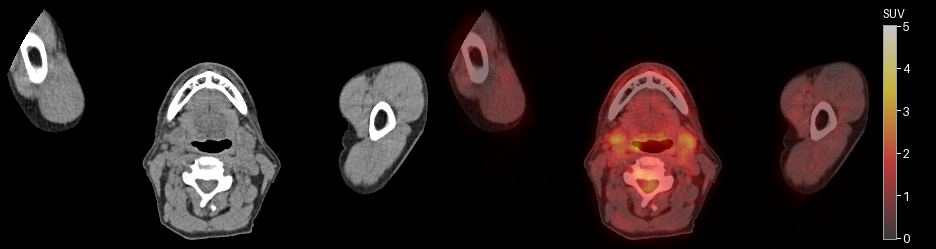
[18F]FDG PET/CT, transverse slice; left: CT; right: fused PET/CT.
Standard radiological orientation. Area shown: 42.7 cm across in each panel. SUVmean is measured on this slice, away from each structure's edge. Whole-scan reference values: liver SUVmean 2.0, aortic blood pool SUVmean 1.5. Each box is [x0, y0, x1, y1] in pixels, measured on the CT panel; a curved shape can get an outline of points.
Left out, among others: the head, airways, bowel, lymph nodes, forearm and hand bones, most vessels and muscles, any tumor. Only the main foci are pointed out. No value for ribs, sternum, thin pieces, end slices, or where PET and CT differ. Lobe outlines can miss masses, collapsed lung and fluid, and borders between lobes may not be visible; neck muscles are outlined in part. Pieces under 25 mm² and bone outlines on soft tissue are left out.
Level of the middle cervical spine.
Anatomy and uptake:
- Left humerus: [369, 101, 390, 140]; SUVmean about 0.5
- Right humerus: [21, 33, 46, 83]; SUVmean about 0.6
- Cervical vertebrae (parts of two levels): [199, 158, 218, 164] and outline 196,161 198,169 205,171 212,171 221,162 221,175 232,179 227,189 218,190 204,206 201,206 202,196 198,190 182,178 182,174 193,172 191,165
Focal uptake at the level of the middle of the neck, right of the midline, in front of the spine, at [191, 139, 197, 150]: peak SUV 3.2 in this picture. Focal uptake at the level of the middle of the neck, right of the midline, in front of the spine, at [171, 136, 179, 142]: peak SUV 3.1 in this picture. A focus of increased uptake lies at the level of the middle of the neck, left of the midline, in front of the spine, at [242, 136, 251, 147]; peak SUV 2.9 in this picture.